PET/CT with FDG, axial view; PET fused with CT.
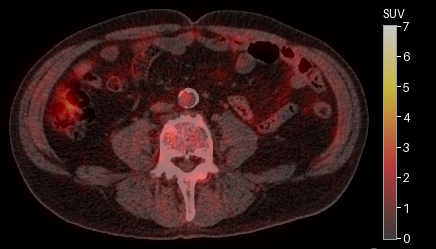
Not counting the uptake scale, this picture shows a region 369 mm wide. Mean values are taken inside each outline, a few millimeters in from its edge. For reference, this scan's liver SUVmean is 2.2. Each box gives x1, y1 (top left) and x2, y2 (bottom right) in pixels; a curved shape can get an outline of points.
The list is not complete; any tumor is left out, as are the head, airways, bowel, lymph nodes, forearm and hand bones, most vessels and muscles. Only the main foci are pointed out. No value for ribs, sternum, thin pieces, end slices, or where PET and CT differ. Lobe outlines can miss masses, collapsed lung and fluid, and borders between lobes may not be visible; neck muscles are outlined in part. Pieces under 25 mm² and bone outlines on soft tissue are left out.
The slice passes through the abdomen.
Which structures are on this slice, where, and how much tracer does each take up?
Aorta x1=178 y1=89 x2=198 y2=106: SUVmean about 1.7, below the liver. Inferior vena cava at x1=153 y1=102 x2=172 y2=111. Left deep back muscles x1=196 y1=178 x2=252 y2=223: SUVmean about 0.7. Right deep back muscles, x1=118 y1=179 x2=183 y2=223, SUVmean about 0.8. Left psoas x1=218 y1=113 x2=254 y2=163: SUVmean about 0.7. Right psoas, x1=115 y1=119 x2=151 y2=166, SUVmean about 0.9. Vertebra, x1=152 y1=116 x2=217 y2=220, SUVmean about 1.6.